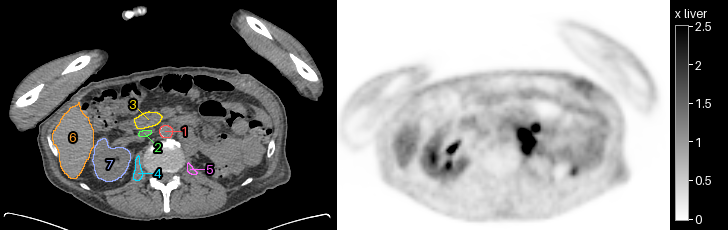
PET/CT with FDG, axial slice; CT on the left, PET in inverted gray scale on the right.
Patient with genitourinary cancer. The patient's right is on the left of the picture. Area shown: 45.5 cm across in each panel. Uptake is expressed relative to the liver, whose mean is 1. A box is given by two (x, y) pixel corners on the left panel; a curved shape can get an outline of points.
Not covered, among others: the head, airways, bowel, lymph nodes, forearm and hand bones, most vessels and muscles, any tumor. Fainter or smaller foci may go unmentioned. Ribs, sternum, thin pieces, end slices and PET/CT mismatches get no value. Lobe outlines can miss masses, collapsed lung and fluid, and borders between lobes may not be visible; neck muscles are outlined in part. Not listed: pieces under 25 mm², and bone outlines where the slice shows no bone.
The slice passes through the abdomen.
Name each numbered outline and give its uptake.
1: aorta, about 0.9 x liver
2: IVC
3: pancreas, about 0.7 x liver
4: right psoas muscle, about 0.4 x liver
5: left psoas muscle
6: liver, here 0.8 times the whole liver's mean
7: right kidney
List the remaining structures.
Left paraspinal muscles: (172, 183)-(223, 213); about 0.4 x liver
Right paraspinal muscles: (109, 189)-(161, 214); about 0.4 x liver
Vertebrae (parts of two levels): (152, 143)-(168, 149) and (174, 177)-(179, 182) and (150, 178)-(154, 185) and outline (172, 181) (176, 185) (169, 193) (169, 211) (166, 212) (164, 210) (163, 193) (160, 189) (155, 188) (155, 183) (159, 182) (165, 186); about 0.4 x liver
Right ribs: (49, 143)-(57, 155) and (81, 184)-(89, 189)
Left ribs: (267, 141)-(274, 157) and (242, 179)-(251, 185)
Increased uptake in or close to the right kidney lies at (93, 152)-(98, 163), (109, 162)-(113, 169) and (110, 143)-(120, 153); brightest of these: peak above the display maximum of 2.5 x liver.
There is also increased uptake at (180, 123)-(202, 154) (peak above the display maximum of 2.5 x liver), outside the named organs.